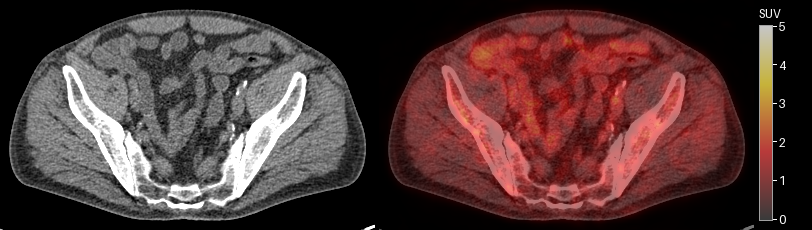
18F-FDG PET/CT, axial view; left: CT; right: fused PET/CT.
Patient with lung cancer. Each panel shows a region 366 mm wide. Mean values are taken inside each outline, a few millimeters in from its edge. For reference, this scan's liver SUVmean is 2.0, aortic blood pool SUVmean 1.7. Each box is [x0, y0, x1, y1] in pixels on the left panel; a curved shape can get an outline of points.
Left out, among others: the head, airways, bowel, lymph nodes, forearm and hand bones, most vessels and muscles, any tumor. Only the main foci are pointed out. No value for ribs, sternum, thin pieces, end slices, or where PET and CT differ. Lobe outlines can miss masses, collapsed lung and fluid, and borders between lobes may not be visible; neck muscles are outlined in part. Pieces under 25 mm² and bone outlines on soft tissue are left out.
The slice passes through the pelvis.
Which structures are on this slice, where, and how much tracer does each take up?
| Structure | Location | Uptake |
|---|---|---|
| left iliac artery | [236, 80, 246, 95] | - |
| right iliac artery | [128, 77, 137, 88] | - |
| left iliac vein | [231, 94, 244, 115] | - |
| right iliac vein | [130, 89, 140, 108] | - |
| left gluteus maximus | outline 325,156 334,159 334,165 326,172 282,185 257,201 242,202 251,189 270,174 | SUVmean 0.8 |
| right gluteus maximus | outline 34,151 47,152 76,168 97,174 123,189 132,202 118,204 53,178 36,165 | SUVmean 0.8 |
| left gluteus medius | [272, 88, 343, 164] | SUVmean 1.1 |
| right gluteus medius | outline 38,83 46,86 46,110 50,118 74,139 100,154 104,165 82,164 42,150 31,142 28,136 30,97 | SUVmean 1.0 |
| left gluteus minimus | outline 316,79 327,85 318,115 294,138 284,141 282,132 301,115 307,104 308,86 | SUVmean 1.0 |
| right gluteus minimus | outline 53,72 58,72 67,107 90,132 92,144 79,138 51,110 47,89 | SUVmean 1.0 |
| left iliopsoas | [245, 56, 307, 115] | SUVmean 0.9 |
| right iliopsoas | [68, 56, 126, 116] | SUVmean 1.0 |
| left ilium | outline 296,72 306,79 300,113 281,132 257,172 238,195 238,168 247,132 264,112 281,101 | SUVmean 1.6 |
| right ilium | outline 65,65 77,72 90,101 121,126 132,176 132,187 127,190 111,170 93,132 71,110 | SUVmean 1.5 |
| sacrum | outline 128,136 140,146 149,163 147,178 151,182 167,188 197,185 199,189 221,181 224,176 222,166 230,155 231,146 241,137 243,144 235,185 237,195 221,205 208,201 208,194 204,193 200,207 170,207 166,201 148,202 143,196 136,195 125,144 | SUVmean 1.2 |